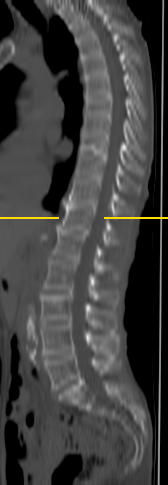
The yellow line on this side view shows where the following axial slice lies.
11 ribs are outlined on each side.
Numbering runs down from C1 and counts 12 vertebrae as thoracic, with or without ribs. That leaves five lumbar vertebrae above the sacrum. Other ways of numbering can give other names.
Level: T12.
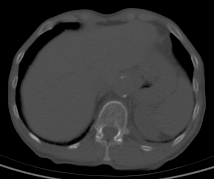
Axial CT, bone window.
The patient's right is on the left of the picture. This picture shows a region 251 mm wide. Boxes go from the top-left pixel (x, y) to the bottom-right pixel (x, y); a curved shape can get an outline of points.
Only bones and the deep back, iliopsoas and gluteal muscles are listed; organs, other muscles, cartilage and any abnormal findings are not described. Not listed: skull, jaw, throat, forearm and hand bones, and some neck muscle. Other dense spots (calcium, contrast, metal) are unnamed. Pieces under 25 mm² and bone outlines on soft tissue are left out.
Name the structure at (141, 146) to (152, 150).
Left 11th rib.
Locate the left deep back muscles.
At (112, 144) to (159, 165).
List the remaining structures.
Right 7th rib: (17, 52) to (23, 62)
Part of T11: (97, 139) to (113, 160)
Left 7th rib: (191, 55) to (197, 68)
Right 6th rib: (38, 24) to (50, 34)
Left 9th rib: (193, 104) to (198, 118)
Right 9th rib: (13, 103) to (18, 117)
T12 vertebra: (96, 101) to (126, 141)
Right 10th rib: (29, 133) to (39, 142)
Right deep back muscles: (68, 142) to (102, 159)
Left 10th rib: (173, 133) to (184, 145)
Left 6th rib: (170, 27) to (182, 39)
Left 8th rib: (193, 79) to (197, 92)
Right 11th rib: (68, 143) to (79, 148)
Right 8th rib: (13, 76) to (16, 88)